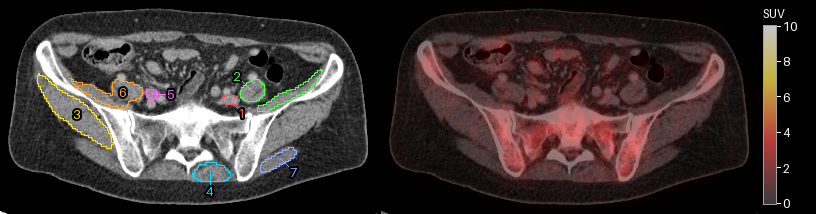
FDG PET/CT, axial slice; CT on the left, PET fused with CT on the right.
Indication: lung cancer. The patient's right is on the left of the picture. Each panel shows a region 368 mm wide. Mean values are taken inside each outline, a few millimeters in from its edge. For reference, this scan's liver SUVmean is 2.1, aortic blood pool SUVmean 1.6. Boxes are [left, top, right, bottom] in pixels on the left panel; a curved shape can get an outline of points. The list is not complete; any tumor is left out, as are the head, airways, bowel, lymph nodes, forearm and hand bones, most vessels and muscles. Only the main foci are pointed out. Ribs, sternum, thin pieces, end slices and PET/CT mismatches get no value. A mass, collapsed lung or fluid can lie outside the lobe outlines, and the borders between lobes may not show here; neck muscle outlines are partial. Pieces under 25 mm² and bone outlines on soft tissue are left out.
The slice passes through the pelvis.
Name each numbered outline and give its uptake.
1: left iliac vein
2: left psoas and iliacus, mean SUV 0.8
3: right gluteus medius, mean SUV 0.8
4: left paraspinal muscles, mean SUV 0.9
5: right iliac vein
6: right iliopsoas muscle, mean SUV 0.9
7: left gluteus maximus, mean SUV 0.6
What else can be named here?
Left iliac artery: [248, 72, 256, 80]
Right iliac artery: [118, 75, 125, 80]
Right paraspinal muscles: [148, 159, 182, 180]; mean SUV 0.9
Right gluteus maximus: [72, 138, 117, 171]; mean SUV 0.5
Left gluteus medius: outline 334,85 339,89 336,100 322,120 282,148 265,151 269,133 283,113 313,101; mean SUV 0.7
Left iliac bone: outline 331,53 341,59 341,77 325,91 304,100 292,101 278,112 268,125 253,172 245,180 238,180 234,168 235,156 240,149 241,141 251,129 252,116 274,112 292,99 308,92 325,72; mean SUV 2.2
Right iliac bone: outline 46,39 50,41 60,72 74,87 104,107 131,113 128,116 130,137 136,141 144,165 139,174 131,175 121,166 111,130 94,105 87,98 55,83 43,71 37,47; mean SUV 2.1
Sacrum: [131, 102, 250, 172]; mean SUV 2.3